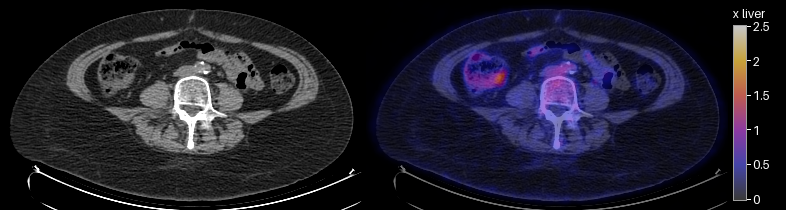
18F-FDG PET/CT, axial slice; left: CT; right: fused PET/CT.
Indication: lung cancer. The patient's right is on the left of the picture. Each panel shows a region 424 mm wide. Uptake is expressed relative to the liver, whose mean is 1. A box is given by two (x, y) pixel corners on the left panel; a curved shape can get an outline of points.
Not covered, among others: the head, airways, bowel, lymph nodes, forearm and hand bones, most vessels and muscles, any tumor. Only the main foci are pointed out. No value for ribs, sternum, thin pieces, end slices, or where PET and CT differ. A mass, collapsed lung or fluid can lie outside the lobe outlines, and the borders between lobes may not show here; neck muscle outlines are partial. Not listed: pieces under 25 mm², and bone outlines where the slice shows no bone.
Abdominal level.
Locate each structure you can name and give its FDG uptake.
Outlined structures:
- Left common iliac artery: (204, 66)-(209, 72)
- Right common iliac artery: (195, 62)-(202, 70)
- Inferior vena cava: (177, 66)-(192, 74)
- Left deep back muscles: (197, 121)-(242, 153); mean uptake 0.3 times the liver's
- Right deep back muscles: (135, 118)-(186, 151); mean uptake 0.3 times the liver's
- Left psoas: (217, 84)-(240, 111); mean uptake 0.3 times the liver's
- Right psoas: (141, 82)-(169, 107); mean uptake 0.4 times the liver's
- Vertebra: outline (191, 76) (206, 82) (211, 107) (225, 116) (215, 116) (209, 121) (197, 119) (193, 125) (192, 147) (189, 148) (189, 126) (177, 113) (171, 111) (175, 105) (176, 84); mean uptake 0.8 times the liver's